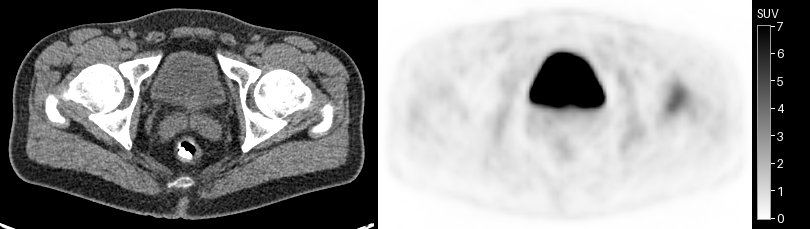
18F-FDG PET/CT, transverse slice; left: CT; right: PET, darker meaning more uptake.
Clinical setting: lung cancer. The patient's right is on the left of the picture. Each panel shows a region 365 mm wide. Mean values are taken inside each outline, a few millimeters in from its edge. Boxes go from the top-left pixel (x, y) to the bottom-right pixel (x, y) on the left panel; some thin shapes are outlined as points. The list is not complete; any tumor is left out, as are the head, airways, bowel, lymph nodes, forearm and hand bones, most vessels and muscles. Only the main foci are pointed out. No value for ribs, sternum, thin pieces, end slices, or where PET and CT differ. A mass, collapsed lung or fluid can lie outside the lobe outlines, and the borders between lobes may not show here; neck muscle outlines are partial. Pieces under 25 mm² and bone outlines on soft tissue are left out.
Pelvis.
Structures:
Urinary bladder: (152, 51) to (224, 109); peak over SUV 7, where the scale ends
Left femoral artery: (256, 43) to (263, 51)
Right femoral artery: (120, 38) to (128, 46)
Left femoral vein: (244, 46) to (255, 57)
Right femoral vein: (127, 41) to (137, 51)
Left gluteus maximus: (209, 132) to (345, 194); SUVmean about 0.6
Right gluteus maximus: outline (35, 123) (119, 155) (151, 177) (157, 189) (147, 194) (86, 169) (36, 159) (30, 149) (30, 133); SUVmean about 0.7
Right gluteus medius: (35, 87) to (46, 111)
Left iliopsoas: (260, 44) to (300, 66); SUVmean about 0.8
Right iliopsoas: (84, 37) to (122, 59); SUVmean about 0.7
Left hip bone around the acetabulum: outline (218, 53) (260, 70) (257, 79) (246, 89) (249, 105) (255, 112) (265, 112) (285, 121) (282, 128) (248, 151) (241, 148) (246, 140) (246, 118) (240, 87) (221, 68); SUVmean about 1.4
Right hip bone around the acetabulum: outline (158, 55) (160, 60) (154, 71) (140, 83) (129, 117) (131, 146) (126, 148) (93, 122) (90, 115) (117, 109) (129, 94) (130, 81) (121, 72) (120, 64); SUVmean about 1.3
Coccyx or lowest sacrum: (175, 177) to (192, 186)
Left femur: (254, 69) to (333, 133); SUVmean about 0.9 away from the focus
Right femur: (45, 64) to (124, 123); SUVmean about 0.5
A focus of increased uptake lies in the left femur, at (293, 93) to (302, 106); peak SUV 4.3 in this picture.